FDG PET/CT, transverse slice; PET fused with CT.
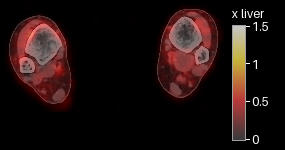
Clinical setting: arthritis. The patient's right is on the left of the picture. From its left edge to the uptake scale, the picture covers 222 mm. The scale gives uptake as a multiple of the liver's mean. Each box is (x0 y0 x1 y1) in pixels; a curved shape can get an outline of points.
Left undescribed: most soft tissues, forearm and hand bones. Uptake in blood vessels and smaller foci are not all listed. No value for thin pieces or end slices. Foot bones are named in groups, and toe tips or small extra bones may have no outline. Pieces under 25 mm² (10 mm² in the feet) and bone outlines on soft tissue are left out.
The slice passes through the lower legs.
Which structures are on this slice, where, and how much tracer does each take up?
[{"structure": "left fibula", "location": "(195 45 208 64)"}, {"structure": "right fibula", "location": "(19 56 35 72)"}, {"structure": "left tibia", "location": "(169 16 202 54)", "uptake": "mean uptake 0.1 times the liver's"}, {"structure": "right tibia", "location": "(25 24 61 66)", "uptake": "mean uptake 0.1 times the liver's"}]